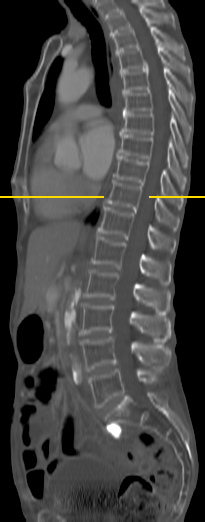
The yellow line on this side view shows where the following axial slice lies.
Level: T11.
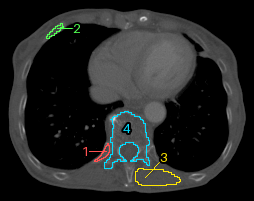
Transverse CT slice, bone window.
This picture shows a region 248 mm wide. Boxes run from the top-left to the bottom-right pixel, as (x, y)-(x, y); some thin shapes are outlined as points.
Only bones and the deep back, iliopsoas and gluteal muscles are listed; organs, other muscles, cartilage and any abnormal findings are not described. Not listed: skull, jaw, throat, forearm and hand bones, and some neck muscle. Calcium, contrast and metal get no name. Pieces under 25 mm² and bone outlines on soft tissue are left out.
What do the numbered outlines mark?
1: right 11th rib
2: right 5th rib
3: left deep back muscles
4: T11 vertebra
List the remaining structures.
Part of T10: (124, 163)-(134, 182)
Left 5th rib: (193, 37)-(206, 48)
Left 6th rib: (218, 60)-(225, 71)
Left 7th rib: (224, 83)-(231, 95)
Left 8th rib: (227, 108)-(231, 122)
Left 9th rib: (223, 142)-(231, 159)
Left 10th rib: (189, 174)-(203, 181)
Left 11th rib: (149, 146)-(154, 155)
Right 6th rib: (23, 62)-(29, 78)
Right 7th rib: (20, 96)-(26, 115)
Right 8th rib: (20, 123)-(25, 139)
Right 9th rib: (29, 154)-(40, 168)
Right 10th rib: (53, 172)-(68, 179)
Right deep back muscles: (78, 166)-(123, 184)